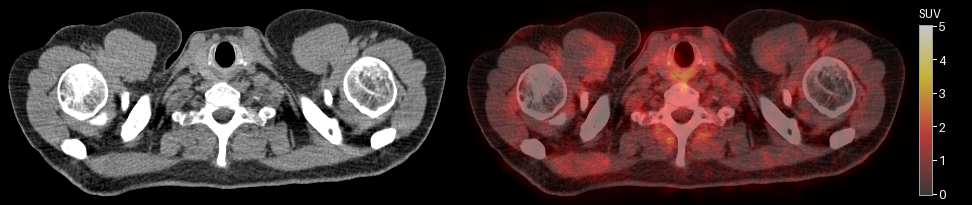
FDG PET/CT, axial slice; left: CT; right: fused PET/CT.
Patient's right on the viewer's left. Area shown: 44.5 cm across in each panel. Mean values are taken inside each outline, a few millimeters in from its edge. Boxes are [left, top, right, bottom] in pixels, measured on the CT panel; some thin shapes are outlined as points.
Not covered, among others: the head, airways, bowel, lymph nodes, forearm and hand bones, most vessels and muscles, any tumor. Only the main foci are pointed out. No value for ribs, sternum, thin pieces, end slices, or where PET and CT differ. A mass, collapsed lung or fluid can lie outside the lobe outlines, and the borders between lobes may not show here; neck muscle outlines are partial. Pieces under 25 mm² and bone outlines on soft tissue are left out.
The slice passes through the thoracic inlet.
[{"structure": "left thyroid lobe", "location": "[245, 52, 250, 61]"}, {"structure": "right thyroid lobe", "location": "[196, 53, 212, 78]"}, {"structure": "left deep back muscles", "location": "[230, 125, 263, 158]", "uptake": "SUVmean 1.4"}, {"structure": "right deep back muscles", "location": "[184, 127, 215, 156]", "uptake": "SUVmean 1.4"}, {"structure": "left clavicle", "location": "[302, 100, 341, 143]", "uptake": "SUVmean 0.5"}, {"structure": "right clavicle", "location": "[120, 97, 149, 140]", "uptake": "SUVmean 0.5"}, {"structure": "left humerus", "location": "[344, 57, 396, 117]", "uptake": "SUVmean 0.5"}, {"structure": "right humerus", "location": "[57, 63, 107, 122]", "uptake": "SUVmean 0.5"}, {"structure": "left scapula", "location": "[371, 128, 395, 148] and [324, 90, 331, 105]", "uptake": "SUVmean 0.5"}, {"structure": "right scapula", "location": "[62, 139, 85, 158] and [87, 110, 111, 125] and [122, 92, 129, 110]", "uptake": "SUVmean 0.5"}, {"structure": "vertebrae (parts of two levels)", "location": "[205, 82, 240, 104] and outline 207,104 215,107 210,116 219,125 226,125 235,115 236,110 231,105 252,108 266,121 261,126 242,121 230,131 224,144 223,166 218,164 219,136 210,125 203,121 181,124 185,113 200,111", "uptake": "SUVmean 1.5"}, {"structure": "right rib", "location": "[173, 112, 184, 120]"}, {"structure": "left rib", "location": "[259, 108, 274, 117]"}]